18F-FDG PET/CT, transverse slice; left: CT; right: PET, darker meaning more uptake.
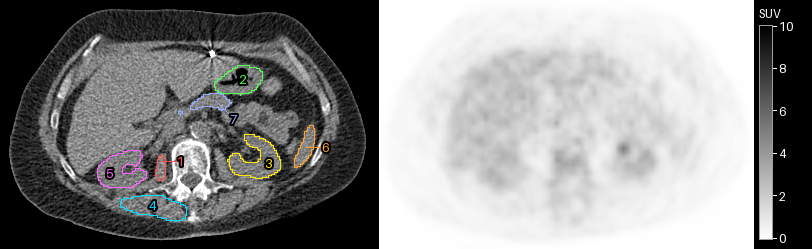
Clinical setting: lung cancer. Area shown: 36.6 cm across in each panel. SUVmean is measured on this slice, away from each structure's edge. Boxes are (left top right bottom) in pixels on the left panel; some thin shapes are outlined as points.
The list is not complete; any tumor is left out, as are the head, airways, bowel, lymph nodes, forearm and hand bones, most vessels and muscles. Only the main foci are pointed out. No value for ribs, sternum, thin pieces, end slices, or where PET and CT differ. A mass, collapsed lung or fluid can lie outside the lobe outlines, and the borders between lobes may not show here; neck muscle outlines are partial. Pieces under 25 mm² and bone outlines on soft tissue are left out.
Abdomen.
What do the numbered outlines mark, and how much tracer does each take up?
1: right psoas muscle
2: stomach with its contents, mean SUV 1.6
3: left kidney, mean SUV 2.4
4: right paraspinal muscles, mean SUV 1.0
5: right kidney, mean SUV 2.5
6: spleen
7: pancreas, mean SUV 1.6
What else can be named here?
Liver: (66 50 237 175); mean SUV 2.2
Aorta: (189 121 209 137); mean SUV 1.5
IVC: (163 123 183 137)
Left paraspinal muscles: (201 188 263 220); mean SUV 0.8
Left psoas muscle: (215 150 229 177)
Vertebrae (parts of two levels): (158 139 228 195) and (178 191 188 200) and (197 191 205 198); mean SUV 2.6
Right ribs: (52 110 57 126) and (61 156 74 177)
Left ribs: (323 104 328 110) and (312 142 322 164)
On PET there is increased uptake at (241 145 247 152), in or next to the left kidney (SUV up to 4.9 here).